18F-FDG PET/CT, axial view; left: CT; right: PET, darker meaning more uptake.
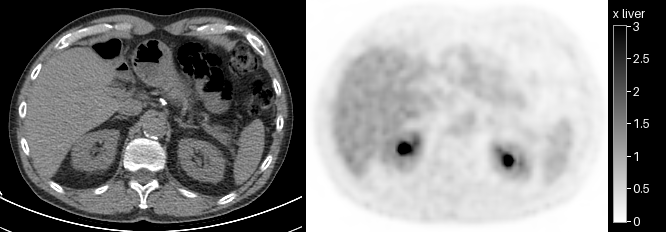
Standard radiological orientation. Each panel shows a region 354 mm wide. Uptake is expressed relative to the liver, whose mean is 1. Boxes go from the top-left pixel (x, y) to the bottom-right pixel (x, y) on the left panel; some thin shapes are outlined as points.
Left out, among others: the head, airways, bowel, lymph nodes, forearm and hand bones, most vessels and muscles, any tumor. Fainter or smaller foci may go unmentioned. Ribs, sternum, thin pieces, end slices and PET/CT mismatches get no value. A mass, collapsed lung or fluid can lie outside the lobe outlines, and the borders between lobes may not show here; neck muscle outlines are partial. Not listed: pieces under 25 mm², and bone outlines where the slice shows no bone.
Abdomen.
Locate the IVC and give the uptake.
At (118, 101) to (141, 114); about 0.6 x liver.
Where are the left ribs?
At (249, 36) to (265, 54) and (274, 80) to (280, 94) and (277, 117) to (282, 130) and (261, 156) to (271, 170) and (179, 190) to (195, 196) and (218, 194) to (234, 203).
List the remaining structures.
Right ribs: (56, 35) to (68, 47) and (31, 65) to (40, 79) and (19, 102) to (25, 117) and (21, 139) to (28, 154) and (50, 182) to (62, 192) and (95, 186) to (108, 193)
Aorta: (142, 117) to (166, 137); about 0.7 x liver
Left paraspinal muscles: (149, 188) to (203, 214); about 0.3 x liver
Right adrenal: (113, 115) to (127, 118)
Right paraspinal muscles: (81, 186) to (137, 211); about 0.4 x liver
Spleen: (233, 119) to (264, 184); about 0.7 x liver
Portal or splenic vein: (108, 87) to (128, 98) and (202, 123) to (209, 132)
Liver: (26, 48) to (136, 176); here 1.0 times the whole liver's mean
Left adrenal: (175, 118) to (195, 127)
Right kidney: (72, 130) to (118, 171); about 1.3 x liver
Stomach with its contents: (132, 39) to (189, 104); about 0.6 x liver
Vertebra: (123, 153) to (163, 170) and (131, 183) to (156, 208)
Pancreas: (209, 126) to (228, 143)
Left kidney: (178, 138) to (224, 182); about 1.1 x liver
On PET there is increased uptake at (195, 153) to (208, 167), in or next to the left kidney (peak above the display maximum of 3 x liver). Increased uptake in or close to the right kidney lies at (90, 141) to (110, 155); peak above the display maximum of 3 x liver.